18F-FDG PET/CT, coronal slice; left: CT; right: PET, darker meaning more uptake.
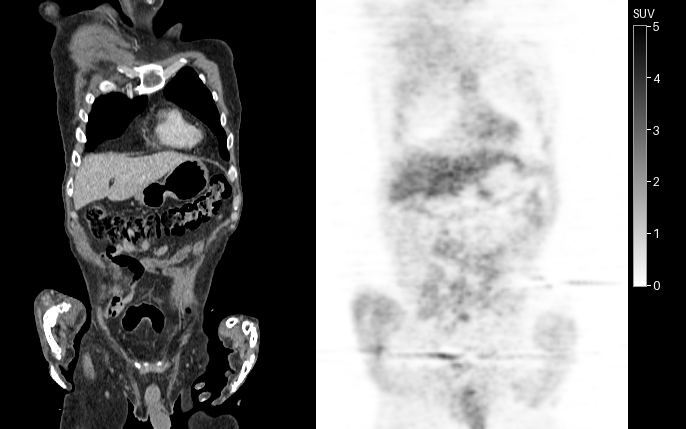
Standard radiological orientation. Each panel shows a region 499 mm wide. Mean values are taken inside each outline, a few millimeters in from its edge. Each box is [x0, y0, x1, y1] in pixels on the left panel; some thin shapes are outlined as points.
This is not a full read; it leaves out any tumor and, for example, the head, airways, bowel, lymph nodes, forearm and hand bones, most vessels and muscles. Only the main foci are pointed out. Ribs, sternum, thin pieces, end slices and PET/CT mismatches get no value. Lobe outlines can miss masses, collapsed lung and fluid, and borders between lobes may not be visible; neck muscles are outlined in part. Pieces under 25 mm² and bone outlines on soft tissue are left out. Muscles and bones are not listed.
The plane lies in the front part of the trunk.
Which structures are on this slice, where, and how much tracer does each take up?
Liver [73, 152, 192, 209]: SUVmean 2.3. Right middle lobe, [86, 105, 135, 149], SUVmean 0.2, well below the liver. The left upper lobe is at outline 186,67 195,73 196,78 199,79 211,96 213,106 217,111 219,126 224,133 228,158 221,156 218,137 210,127 189,110 180,106 177,102 173,102 164,93 169,82 173,80 179,71, SUVmean 0.2, well below the liver. Right upper lobe: [94, 94, 145, 111]. Stomach, [134, 159, 207, 207], SUVmean 0.7, well below the liver. The myocardium is at [194, 129, 203, 141]. Right ventricle [155, 109, 195, 149]: SUVmean 1.5, below the liver.